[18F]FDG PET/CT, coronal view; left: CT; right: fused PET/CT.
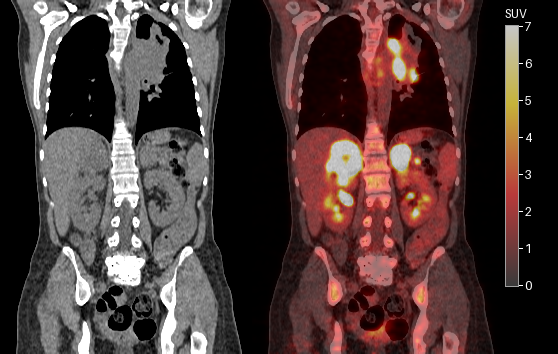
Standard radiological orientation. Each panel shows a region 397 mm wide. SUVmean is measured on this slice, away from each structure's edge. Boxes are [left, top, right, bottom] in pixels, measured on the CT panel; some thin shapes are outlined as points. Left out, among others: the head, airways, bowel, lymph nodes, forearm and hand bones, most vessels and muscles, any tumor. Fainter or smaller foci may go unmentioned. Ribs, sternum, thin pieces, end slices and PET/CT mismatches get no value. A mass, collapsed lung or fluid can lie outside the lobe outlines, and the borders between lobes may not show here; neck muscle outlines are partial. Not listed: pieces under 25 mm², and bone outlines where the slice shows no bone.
The plane lies in the back part of the trunk.
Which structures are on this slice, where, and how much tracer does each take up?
Anatomy and uptake:
Left kidney: [144, 169, 184, 226]; SUVmean about 2.7
Right kidney: [69, 174, 103, 229]; SUVmean about 3.0
Liver: [44, 127, 101, 235] and [91, 155, 95, 160]
Left lower lobe: [135, 73, 200, 141]; SUVmean about 0.5
Right lower lobe: [45, 60, 114, 139]; SUVmean about 0.5
Left upper lobe: outline 143,15 148,15 153,21 164,24 178,37 184,49 189,72 169,72 168,74 163,72 166,65 165,56 168,51 169,39 167,36 161,35 158,24 153,21 151,22 151,27 148,28 148,38 136,36 137,22; SUVmean about 0.6
Right upper lobe: [53, 15, 109, 72]; SUVmean about 0.3
Pancreas: [158, 150, 168, 164]
Spleen: [186, 142, 204, 184]; SUVmean about 2.1
Stomach: [146, 129, 170, 143]; SUVmean about 2.0; within 1 cm of its outline or inside it: peak over SUV 7, where the scale ends
Aorta: [124, 43, 150, 126]; SUVmean about 1.7 away from the focus
Right deep back muscles: [99, 0, 107, 3]
Left gluteus maximus: [208, 313, 214, 329]
Right gluteus maximus: [38, 298, 56, 353]; SUVmean about 0.7
Left gluteus medius: [177, 255, 213, 331]; SUVmean about 0.7
Right gluteus medius: [47, 253, 72, 308]; SUVmean about 0.6
Left gluteus minimus: [181, 317, 184, 321]
Left psoas: [140, 191, 150, 244]; SUVmean about 0.9
Left iliacus: [160, 260, 176, 284]; SUVmean about 0.9
Right psoas: [102, 185, 110, 231]
Right iliacus: [77, 260, 87, 276]
Left hip bone: outline 188,245 192,249 192,252 176,268 176,274 174,275 173,317 176,325 174,326 174,331 170,335 170,342 173,345 172,353 161,353 161,330 163,329 163,324 165,323 165,318 168,314 168,309 165,303 161,301 161,290 173,278 175,268 179,263 180,255 184,247 187,247; SUVmean about 2.8
Right hip bone: outline 63,247 68,247 72,251 79,274 89,287 89,297 82,304 76,302 76,272 73,262 63,252 and [78, 322, 89, 353]; SUVmean about 2.8
Sacrum: [126, 279, 138, 284] and [115, 279, 123, 282]
Left clavicle: [161, 4, 167, 10]
Right clavicle: [65, 2, 75, 12]
Left femur: [191, 332, 206, 353]; SUVmean about 1.4
Left humerus: [185, 0, 211, 21]; SUVmean about 0.8
Right humerus: [34, 0, 47, 16]; SUVmean about 0.6
Left scapula: [185, 15, 201, 29] and [172, 4, 177, 14]; SUVmean about 1.1
Right scapula: outline 51,9 56,9 57,11 65,9 67,18 52,29 47,36 37,92 39,108 35,108 35,69 44,38 44,28 40,19; SUVmean about 1.3
Vertebrae (parts of 14 levels): [111, 0, 117, 3] and [121, 0, 131, 3] and [124, 2, 142, 10] and [105, 4, 115, 12] and [109, 13, 129, 29] and [114, 30, 129, 42] and [111, 43, 125, 53] and [111, 54, 120, 61] and [115, 124, 128, 136] and [112, 139, 132, 154] and [111, 155, 137, 171] and [112, 174, 137, 192] and [114, 195, 137, 207] and [111, 217, 118, 226] and [132, 217, 138, 226] and [108, 232, 117, 244] and [132, 236, 140, 246] and [105, 255, 143, 274]; SUVmean about 2.7 outside the focus
Right ribs: [99, 13, 107, 18] and [71, 17, 82, 25] and [110, 26, 111, 31] and [57, 37, 60, 44] and [50, 54, 54, 63] and [47, 73, 50, 81] and [46, 88, 49, 96] and [45, 103, 48, 111] and [43, 124, 45, 134] and [40, 150, 42, 158] and [43, 178, 45, 184]
Left ribs: [131, 13, 137, 20] and [169, 24, 176, 31] and [183, 43, 187, 48] and [187, 58, 190, 65] and [193, 77, 195, 83] and [194, 92, 198, 100] and [197, 107, 200, 115] and [200, 125, 203, 134] and [205, 148, 207, 156] and [204, 178, 206, 184]
Increased uptake in or close to the left kidney lies at [153, 193, 162, 199], [158, 206, 167, 218] and [170, 195, 176, 201]; brightest of these: peak over SUV 7, where the scale ends. Increased uptake in or close to the right kidney lies at [73, 197, 90, 220] and [85, 189, 100, 205]; highest among them: peak over SUV 7, where the scale ends.
An area of increased uptake lies at the edge of the aorta, covering [133, 37, 167, 83]; peak over SUV 7, where the scale ends. Focal uptake over the pancreas, at [163, 157, 167, 164]: peak over SUV 7, where the scale ends. There is a focus of increased uptake over the spine (peak SUV 4.5 in this picture), at [116, 178, 120, 183]. A focus of increased uptake lies in the chest, near the midline, next to the right lower lobe, at [112, 69, 120, 83]; peak SUV 3.0 in this picture. Focal uptake in the chest, near the midline, next to the spine and the aorta, at [114, 58, 121, 66]: peak SUV 2.9 in this picture. At the edge of a vertebra, degenerative change or muscle can take up FDG; infection, inflammation or a tumor can look the same.
Further areas of uptake in the abdomen or pelvis: [73, 139, 110, 186] and [137, 144, 158, 173]; highest among them: peak over SUV 7, where the scale ends.